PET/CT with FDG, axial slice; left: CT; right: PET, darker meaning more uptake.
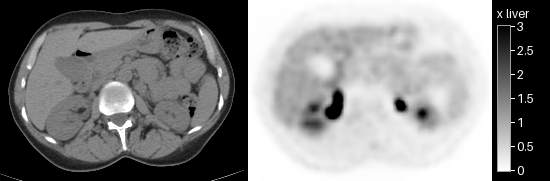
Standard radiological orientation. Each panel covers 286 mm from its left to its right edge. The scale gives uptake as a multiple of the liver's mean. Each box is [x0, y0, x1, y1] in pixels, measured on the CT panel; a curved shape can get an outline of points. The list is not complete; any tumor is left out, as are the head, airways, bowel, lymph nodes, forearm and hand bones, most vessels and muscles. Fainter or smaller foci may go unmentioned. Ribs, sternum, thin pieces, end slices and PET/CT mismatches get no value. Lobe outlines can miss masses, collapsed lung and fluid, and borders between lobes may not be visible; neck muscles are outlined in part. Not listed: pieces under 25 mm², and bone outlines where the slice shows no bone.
Abdominal level.
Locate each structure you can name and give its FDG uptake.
[{"structure": "gallbladder", "location": "[55, 57, 83, 80]", "uptake": "about 0.4 x liver"}, {"structure": "left kidney", "location": "[155, 101, 186, 126]", "uptake": "about 1.9 x liver"}, {"structure": "right kidney", "location": "[48, 96, 81, 138]", "uptake": "about 1.8 x liver"}, {"structure": "liver", "location": "outline 64,30 76,30 80,37 87,32 141,30 117,47 94,53 89,49 77,48 70,56 55,58 54,66 70,80 72,92 51,110 44,126 39,129 26,109 27,80 46,39 55,32", "uptake": "mean uptake on this slice 1.0 times the whole liver's mean"}, {"structure": "pancreas", "location": "[90, 52, 122, 74]", "uptake": "about 0.8 x liver"}, {"structure": "spleen", "location": "[192, 76, 217, 125]", "uptake": "about 0.7 x liver"}, {"structure": "stomach with its contents", "location": "[119, 28, 159, 52]", "uptake": "about 0.6 x liver"}, {"structure": "aorta", "location": "[117, 67, 133, 81]"}, {"structure": "IVC", "location": "[93, 77, 104, 88]"}, {"structure": "left paraspinal muscles", "location": "[128, 125, 176, 155]", "uptake": "about 0.3 x liver"}, {"structure": "right paraspinal muscles", "location": "[66, 133, 119, 159]", "uptake": "about 0.3 x liver"}, {"structure": "left psoas muscle", "location": "[136, 97, 146, 112]"}, {"structure": "right psoas muscle", "location": "[92, 104, 98, 118]"}, {"structure": "vertebra", "location": "[99, 96, 133, 115] and [108, 121, 131, 149]"}, {"structure": "right ribs", "location": "[21, 79, 24, 86] and [22, 108, 26, 120] and [47, 138, 54, 142]"}, {"structure": "left ribs", "location": "[218, 68, 221, 76] and [219, 97, 222, 106] and [189, 127, 199, 133]"}]
On PET there is increased uptake at [147, 98, 158, 111] and [169, 108, 179, 118], in or next to the left kidney (brightest of these: peak above the display maximum of 3 x liver). Increased uptake in or close to the right kidney lies at [57, 120, 72, 127], [61, 104, 70, 112] and [76, 89, 94, 119]; highest among them: peak above the display maximum of 3 x liver.